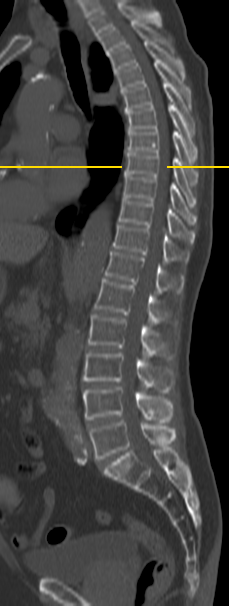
The yellow line on this side view shows where the following axial slice lies.
The line crosses the T8 vertebral body.
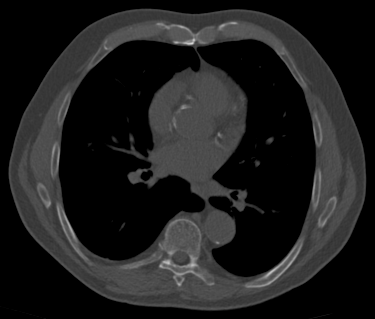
Axial CT, bone window.
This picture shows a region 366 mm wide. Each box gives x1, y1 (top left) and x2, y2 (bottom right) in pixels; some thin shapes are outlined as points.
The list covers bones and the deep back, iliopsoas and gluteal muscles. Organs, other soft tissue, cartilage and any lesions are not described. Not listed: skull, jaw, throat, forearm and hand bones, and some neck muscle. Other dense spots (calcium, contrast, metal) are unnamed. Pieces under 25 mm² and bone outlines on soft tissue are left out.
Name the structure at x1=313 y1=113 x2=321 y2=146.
Left 6th rib.
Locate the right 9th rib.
At x1=121 y1=250 x2=161 y2=267.
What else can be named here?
Right 6th rib: x1=58 y1=93 x2=69 y2=124
Left 8th rib: outline 299,241 301,246 294,260 275,280 265,286 244,286 277,267
Left 7th rib: x1=312 y1=170 x2=320 y2=212
Left scapula: x1=318 y1=197 x2=336 y2=226
Right deep back muscles: x1=121 y1=271 x2=174 y2=292
Right 7th rib: x1=52 y1=142 x2=58 y2=178
Part of T7: x1=173 y1=274 x2=183 y2=286
Left 5th rib: x1=281 y1=53 x2=305 y2=87
Right scapula: x1=37 y1=184 x2=50 y2=207
Left deep back muscles: x1=185 y1=277 x2=229 y2=298
Right 8th rib: outline 58,204 77,239 78,249 91,264 88,264 76,252 65,235 59,220
Sternum: x1=183 y1=30 x2=207 y2=44
T8 vertebra: x1=159 y1=219 x2=214 y2=284
Right 5th rib: x1=88 y1=43 x2=109 y2=66